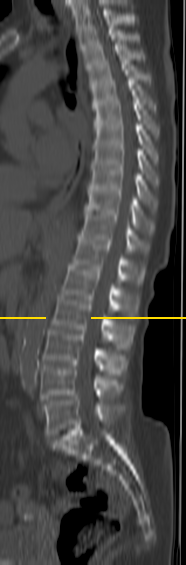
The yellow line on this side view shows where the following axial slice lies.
The line runs through the body of L2.
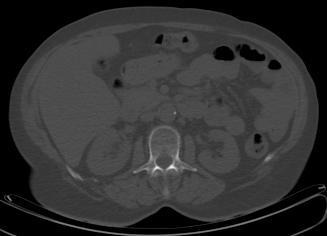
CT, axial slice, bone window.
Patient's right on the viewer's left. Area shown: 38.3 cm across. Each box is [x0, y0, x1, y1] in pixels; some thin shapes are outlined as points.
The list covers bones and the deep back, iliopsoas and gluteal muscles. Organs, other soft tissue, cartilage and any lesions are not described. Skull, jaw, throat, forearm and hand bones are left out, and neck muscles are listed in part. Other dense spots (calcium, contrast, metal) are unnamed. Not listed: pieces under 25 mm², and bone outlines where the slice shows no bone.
L2 at [133, 126, 195, 174]. The right rib 11 is at [66, 166, 81, 180]. The left paraspinal muscles are at [171, 172, 219, 202]. Right paraspinal muscles at [107, 176, 160, 205]. The left psoas muscle is at [184, 136, 193, 161]. Right psoas muscle: [133, 139, 144, 163].